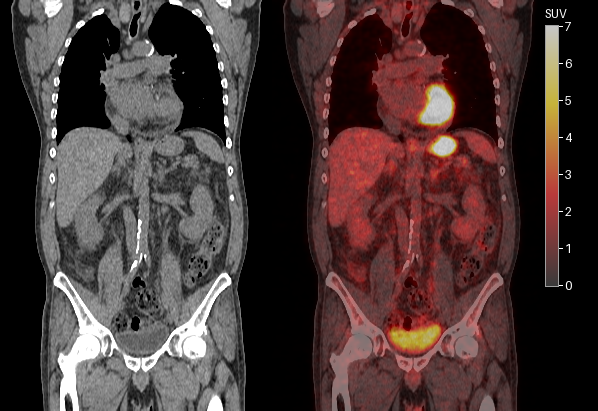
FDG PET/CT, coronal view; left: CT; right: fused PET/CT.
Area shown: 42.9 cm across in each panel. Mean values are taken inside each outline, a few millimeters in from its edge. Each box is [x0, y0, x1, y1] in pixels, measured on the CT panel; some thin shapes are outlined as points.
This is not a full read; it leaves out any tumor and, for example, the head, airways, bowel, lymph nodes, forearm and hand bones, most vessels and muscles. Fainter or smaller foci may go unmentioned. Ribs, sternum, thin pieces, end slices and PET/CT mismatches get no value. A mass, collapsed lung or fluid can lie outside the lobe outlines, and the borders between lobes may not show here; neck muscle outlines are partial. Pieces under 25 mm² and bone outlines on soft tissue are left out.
The plane lies in the middle of the trunk.
On this slice:
- Left adrenal gland: [157, 161, 175, 183]; SUVmean about 2.4, above the liver
- Right adrenal gland: [111, 161, 124, 174]
- Urinary bladder: [115, 325, 167, 352]; peak SUV 6.0 in this picture
- Left kidney: [179, 184, 213, 239]; SUVmean about 1.7, similar to the liver
- Right kidney: [74, 195, 103, 245]; SUVmean about 1.9, similar to the liver
- Liver: [56, 126, 120, 226] and [126, 145, 131, 157]; SUVmean about 2.0
- Left lower lobe: [177, 79, 225, 142]; SUVmean about 0.4, well below the liver
- Right lower lobe: [57, 101, 108, 142]; SUVmean about 0.4, well below the liver
- Right middle lobe: [57, 77, 105, 106]; SUVmean about 0.4, well below the liver
- Left upper lobe: [149, 4, 219, 97]; SUVmean about 0.5, well below the liver
- Right upper lobe: [59, 15, 119, 85]; SUVmean about 0.5, well below the liver
- Pancreas: [181, 156, 197, 168]; SUVmean about 2.2, similar to the liver
- Spleen: [186, 129, 223, 162]; SUVmean about 1.8, similar to the liver
- Stomach: [153, 135, 183, 155]; over SUV 7, where the scale ends
- Left thyroid lobe: [140, 8, 145, 22]
- Right thyroid lobe: [121, 2, 128, 8]
- Myocardium: [154, 88, 180, 121]; over SUV 7, where the scale ends
- Left atrium: [111, 81, 156, 119]; SUVmean about 1.6, below the liver
- Right atrium: [113, 114, 122, 121]
- Left ventricle: [155, 105, 161, 113]
- Aorta: [137, 173, 149, 249] and [132, 43, 152, 55]; SUVmean about 1.4, below the liver
- Left common iliac artery: [143, 250, 150, 265]
- Left iliac artery: [162, 295, 166, 309]
- Right iliac artery: outline 137,248 142,250 138,267 129,282 128,290 124,296 120,297 125,276 134,262; SUVmean about 1.2, below the liver
- Left external iliac vein: [165, 312, 172, 324]
- Right iliac vein: [115, 298, 121, 312]
- Inferior vena cava: [122, 206, 136, 249] and [110, 118, 128, 134] and [118, 143, 128, 162]; SUVmean about 1.3, below the liver
- Portal and splenic vein: [172, 161, 178, 164]
- Pulmonary artery: [106, 56, 164, 78]; SUVmean about 1.4, below the liver
- Left gluteus medius: [218, 289, 233, 341]; SUVmean about 0.7
- Right gluteus medius: [49, 300, 62, 350]; SUVmean about 0.6
- Left gluteus minimus: [208, 297, 221, 342]; SUVmean about 0.7
- Right gluteus minimus: [61, 293, 74, 337]; SUVmean about 0.8
- Left iliopsoas: [160, 253, 213, 324] and [197, 362, 209, 382]; SUVmean about 0.7
- Right iliopsoas: [71, 246, 121, 324] and [78, 370, 84, 386]; SUVmean about 0.8
- Left ilium, acetabulum and pubic bone: outline 222,272 229,276 229,284 213,298 204,321 205,331 199,335 195,333 188,335 185,342 183,344 182,342 180,343 180,354 172,356 165,350 156,358 150,369 143,371 141,367 142,358 150,357 158,351 167,341 171,332 191,318; SUVmean about 1.0
- Right ilium and acetabulum: outline 57,272 62,272 66,276 93,318 110,332 119,350 116,348 110,356 104,356 100,342 99,346 99,343 93,337 80,333 78,315 74,311 70,298 61,288 54,284; SUVmean about 1.1
- Right pubic bone: [123, 353, 139, 371]; SUVmean about 1.3
- Left femur: [183, 336, 205, 359] and [207, 394, 222, 410]; SUVmean about 0.6
- Right femur: [58, 334, 99, 410]; SUVmean about 0.6
- Right humerus: [40, 0, 61, 5]
- Left scapula: [215, 0, 230, 8]
- Right scapula: [45, 2, 61, 16]; SUVmean about 1.0
- Right ribs: [92, 9, 103, 16] and [75, 21, 83, 27] and [65, 39, 70, 46] and [59, 56, 63, 65] and [54, 79, 58, 85] and [52, 94, 56, 102] and [51, 109, 56, 119] and [52, 128, 56, 138] and [50, 148, 54, 157] and [49, 173, 54, 183] and [49, 201, 53, 207]
- Left ribs: [169, 0, 180, 5] and [192, 9, 200, 16] and [206, 26, 211, 33] and [212, 43, 218, 52] and [217, 62, 222, 70] and [221, 79, 225, 87] and [222, 96, 227, 104] and [224, 116, 227, 127] and [226, 137, 230, 147] and [228, 167, 232, 174] and [230, 195, 232, 200]